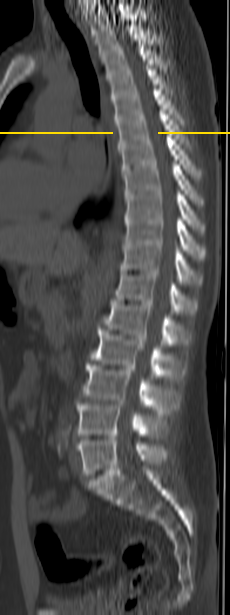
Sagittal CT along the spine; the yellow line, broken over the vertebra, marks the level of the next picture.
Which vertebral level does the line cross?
The line runs through the body of T6.
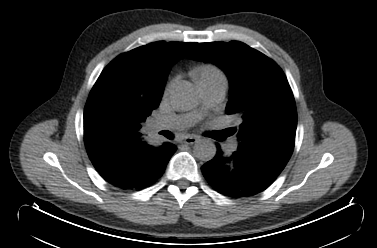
Axial CT, soft-tissue window.
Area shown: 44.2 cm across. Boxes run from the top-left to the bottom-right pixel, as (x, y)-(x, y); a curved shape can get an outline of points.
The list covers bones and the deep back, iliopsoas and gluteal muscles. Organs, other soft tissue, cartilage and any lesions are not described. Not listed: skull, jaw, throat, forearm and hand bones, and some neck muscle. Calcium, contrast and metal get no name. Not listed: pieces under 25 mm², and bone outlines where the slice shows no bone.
T6 vertebra: (168, 152)-(197, 181) and (169, 189)-(196, 206). The part of T7 is at (169, 185)-(178, 191) and (187, 187)-(196, 192). The left 3rd rib is at (255, 44)-(269, 55). The left 4th rib is at (286, 70)-(298, 98). Left 5th rib: (295, 126)-(302, 150). Left 6th rib at (262, 175)-(285, 199). The left 7th rib is at outline (200, 178) (209, 189) (231, 201) (233, 204) (220, 204) (215, 201) (200, 186) (198, 181). Right 3rd rib: (126, 43)-(135, 50). The right 4th rib is at (88, 64)-(102, 87). Right 5th rib: (76, 112)-(82, 139). Right 6th rib: (88, 168)-(105, 190). Right 7th rib at outline (166, 177) (165, 184) (149, 198) (142, 200) (130, 197) (134, 193) (156, 185). Sternum: (183, 31)-(212, 41). Left scapula at outline (326, 153) (332, 156) (329, 164) (314, 170) (299, 187) (276, 199) (287, 189) (300, 184) (308, 172) (319, 164). The right scapula is at outline (49, 152) (56, 156) (63, 172) (69, 179) (81, 188) (96, 194) (101, 200) (71, 183) (59, 168) (48, 163) (44, 159) (44, 155). The left deep back muscles are at (185, 198)-(219, 219). Right deep back muscles at (148, 195)-(177, 218).